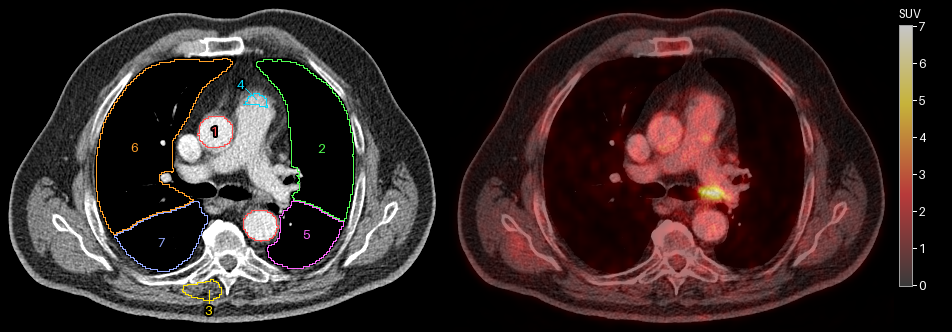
18F-FDG PET/CT, axial slice; left: CT; right: fused PET/CT.
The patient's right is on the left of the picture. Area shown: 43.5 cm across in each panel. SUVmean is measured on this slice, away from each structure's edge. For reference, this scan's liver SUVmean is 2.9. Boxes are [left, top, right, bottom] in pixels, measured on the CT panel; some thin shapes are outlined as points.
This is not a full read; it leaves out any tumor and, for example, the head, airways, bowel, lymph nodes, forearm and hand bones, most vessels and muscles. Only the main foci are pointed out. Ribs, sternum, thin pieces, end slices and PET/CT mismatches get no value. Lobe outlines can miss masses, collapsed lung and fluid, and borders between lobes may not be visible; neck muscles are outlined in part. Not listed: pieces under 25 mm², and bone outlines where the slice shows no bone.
The slice passes through the chest.
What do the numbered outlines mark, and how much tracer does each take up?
1: aorta, SUVmean 2.1, below the liver
2: left upper lobe, SUVmean 0.3, well below the liver
3: right deep back muscles, SUVmean 0.8
4: right ventricular outflow tract at its junction with the pulmonary artery
5: left lower lobe, SUVmean 0.6, well below the liver
6: right upper lobe, SUVmean 0.5, well below the liver
7: right lower lobe, SUVmean 0.5, well below the liver
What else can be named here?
Pulmonary artery: outline 240,105 258,105 270,112 259,147 279,180 289,188 286,201 260,198 241,166 230,171 213,172 199,180 188,177 194,165 206,162 214,153 230,146 236,135 236,112; SUVmean 2.0 outside the focus, below the liver
Left deep back muscles: [233, 281, 270, 298]; SUVmean 0.7
Left scapula: outline 391,202 397,205 394,215 389,221 379,225 370,235 365,249 346,263 347,259 363,246 367,234 382,220 385,208
Right scapula: outline 54,214 59,215 81,237 84,247 90,253 102,257 108,266 88,255 74,234 59,230 52,220
Sternum: [203, 36, 243, 55]
Vertebrae (parts of two levels): [206, 223, 243, 246] and outline 223,252 242,253 243,262 247,266 250,267 251,269 256,270 257,272 262,273 263,275 265,275 268,279 266,280 266,282 257,282 256,280 249,279 245,275 232,274 232,270 237,266 238,263 237,256 231,254 230,252 226,252 225,254 221,255 219,259 217,260 217,262 225,270 225,272 215,272 210,277 208,277 205,280 203,280 202,282 198,282 197,283 192,283 191,282 192,278 195,275 197,275 198,273 207,269 211,265 212,261 214,260 215,253 222,253 and [220, 276, 236, 292]; SUVmean 1.2
Right ribs: outline 128,75 129,78 110,105 109,111 105,113 99,131 91,132 103,102 and outline 90,198 101,222 105,244 113,255 103,248 91,228 86,215 86,202 and outline 205,250 210,253 210,260 209,262 204,267 191,274 188,278 188,280 184,283 150,284 149,283 145,283 144,281 140,280 139,278 142,281 143,279 151,278 152,276 169,274 181,270 197,261 203,255
Left ribs: [311, 62, 344, 97] and [353, 119, 363, 152] and outline 360,176 364,178 363,203 355,228 346,246 339,252 350,229 348,224 351,208 and outline 251,249 258,258 274,268 277,275 287,277 276,280 267,272 252,266 248,260 248,253 and [317, 259, 333, 272]
A focus of increased uptake lies at the edge of the pulmonary artery, at [250, 187, 274, 198]; peak SUV 6.7 in this picture.